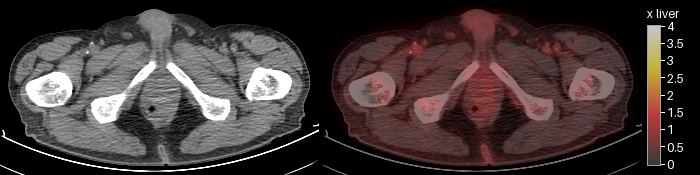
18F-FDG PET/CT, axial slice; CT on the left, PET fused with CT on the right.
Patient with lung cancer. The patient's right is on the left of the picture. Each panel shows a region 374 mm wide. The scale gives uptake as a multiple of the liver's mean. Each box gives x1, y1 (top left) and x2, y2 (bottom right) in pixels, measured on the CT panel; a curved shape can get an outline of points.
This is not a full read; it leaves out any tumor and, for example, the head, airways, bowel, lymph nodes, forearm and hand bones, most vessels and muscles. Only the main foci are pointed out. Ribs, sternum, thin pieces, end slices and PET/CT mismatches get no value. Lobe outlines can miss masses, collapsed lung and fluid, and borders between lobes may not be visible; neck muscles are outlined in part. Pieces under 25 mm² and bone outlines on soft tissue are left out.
Pelvic level.
[{"structure": "left gluteus maximus", "location": "x1=182 y1=107 x2=281 y2=153", "uptake": "mean uptake 0.3 times the liver's"}, {"structure": "right gluteus maximus", "location": "x1=43 y1=112 x2=143 y2=155", "uptake": "mean uptake 0.3 times the liver's"}, {"structure": "left iliopsoas", "location": "x1=238 y1=57 x2=255 y2=72"}, {"structure": "right iliopsoas", "location": "x1=61 y1=54 x2=82 y2=75", "uptake": "mean uptake 0.4 times the liver's"}, {"structure": "left ischium and pubic bone", "location": "outline 168,61 178,67 203,94 228,100 229,110 226,116 220,120 206,117 198,102 167,68", "uptake": "mean uptake 0.5 times the liver's"}, {"structure": "right ischium", "location": "x1=91 y1=93 x2=124 y2=123", "uptake": "mean uptake 0.6 times the liver's"}, {"structure": "right pubic bone", "location": "outline 151,61 155,64 154,68 144,79 129,87 137,74"}, {"structure": "left femur", "location": "x1=247 y1=67 x2=292 y2=100", "uptake": "mean uptake 0.4 times the liver's"}, {"structure": "right femur", "location": "x1=25 y1=72 x2=72 y2=106", "uptake": "mean uptake 0.4 times the liver's"}]